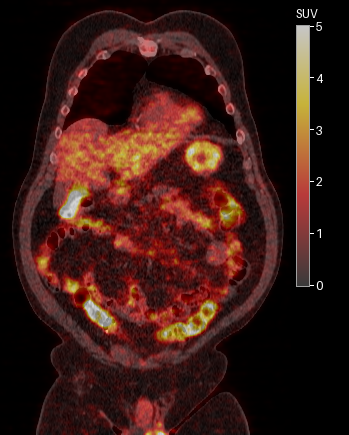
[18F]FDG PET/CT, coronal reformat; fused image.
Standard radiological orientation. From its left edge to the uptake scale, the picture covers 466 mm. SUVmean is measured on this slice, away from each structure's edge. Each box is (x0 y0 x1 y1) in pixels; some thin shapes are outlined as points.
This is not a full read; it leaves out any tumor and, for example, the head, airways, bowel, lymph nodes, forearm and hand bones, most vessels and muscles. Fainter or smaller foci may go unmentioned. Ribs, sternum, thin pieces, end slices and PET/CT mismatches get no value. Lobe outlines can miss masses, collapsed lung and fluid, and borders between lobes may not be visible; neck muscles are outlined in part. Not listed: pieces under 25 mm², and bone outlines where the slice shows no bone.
The plane lies in the front part of the trunk.
Anatomy and uptake:
Liver: (53 118 186 207); SUVmean about 2.2
Right middle lobe: (64 84 130 126); SUVmean about 0.3, well below the liver
Left upper lobe: outline 170,56 178,56 184,60 188,58 195,60 201,67 203,74 206,77 211,77 216,82 216,91 222,99 225,113 231,118 234,136 222,121 214,117 209,109 193,96 184,93 177,87 149,80 147,76 149,66 155,60 169,58; SUVmean about 0.2, well below the liver
Right upper lobe: (81 52 145 89); SUVmean about 0.3, well below the liver
Pancreas: (134 186 177 207); SUVmean about 0.9, below the liver
Stomach: (185 141 223 175) and (121 189 128 200); SUVmean about 3.2; in or next to it: peak over SUV 5, where the scale ends
Myocardium: (189 111 202 125)
Right ventricle: (141 92 195 132); SUVmean about 1.6, below the liver
Portal and splenic vein: (112 163 117 166)
Sternum: (138 37 156 55)
Right ribs: (97 51 105 59) and (78 69 86 78) and (69 88 76 95) and (62 107 68 115) and (55 127 61 136) and (50 152 55 162)
Left ribs: (204 66 215 76) and (218 84 225 93) and (226 103 233 113) and (236 129 244 141)
Further areas of uptake in the abdomen or pelvis: (59 189 86 216), (84 300 111 325), (176 313 206 335), (203 302 214 310), (221 212 228 218) and (162 328 170 336); brightest of these: peak over SUV 5, where the scale ends.